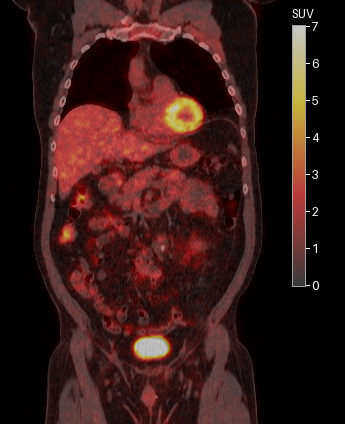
PET/CT with FDG, coronal reformat; PET fused with CT.
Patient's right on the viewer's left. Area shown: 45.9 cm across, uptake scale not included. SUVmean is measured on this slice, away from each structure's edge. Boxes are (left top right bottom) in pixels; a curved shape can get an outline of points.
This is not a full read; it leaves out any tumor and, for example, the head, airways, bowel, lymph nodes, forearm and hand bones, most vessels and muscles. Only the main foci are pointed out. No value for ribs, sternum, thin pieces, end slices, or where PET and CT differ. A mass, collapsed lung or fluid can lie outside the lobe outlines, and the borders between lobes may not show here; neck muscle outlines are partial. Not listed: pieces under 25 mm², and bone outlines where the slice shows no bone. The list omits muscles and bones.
The plane lies in the middle of the trunk.
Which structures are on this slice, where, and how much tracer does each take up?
| Structure | Location | Uptake |
|---|---|---|
| urinary bladder | (134 338 165 359) | peak over SUV 7, where the scale ends |
| gallbladder | (91 165 101 173) | - |
| left kidney | (192 240 204 250) | - |
| liver | (56 105 170 200) | SUVmean about 2.4 |
| right lower lobe | (60 107 73 119) | - |
| right middle lobe | (63 84 130 110) | SUVmean about 0.4 |
| left upper lobe | (151 39 232 113) | SUVmean about 0.3 |
| right upper lobe | (71 39 137 91) | SUVmean about 0.4 |
| pancreas | (116 167 155 209) and (161 169 184 185) | SUVmean about 2.0 |
| spleen | (230 144 236 153) | - |
| stomach | (169 144 199 166) | SUVmean about 1.5 |
| myocardium | (163 96 203 134) | SUVmean about 4.6 |
| right atrium | (126 94 150 132) | SUVmean about 1.6 |
| left ventricle | (173 101 198 128) | SUVmean about 3.8 |
| right ventricle | (142 86 177 136) | SUVmean about 2.0 |
| aorta | (129 58 145 87) and (157 236 165 250) | - |
| portal and splenic vein | (142 178 165 187) and (115 156 121 162) | - |
| pulmonary artery | (154 75 171 85) | - |
There is increased uptake outside the named organs at (64 231 68 237) (peak SUV 4.7 in this picture).